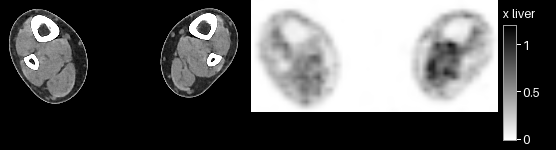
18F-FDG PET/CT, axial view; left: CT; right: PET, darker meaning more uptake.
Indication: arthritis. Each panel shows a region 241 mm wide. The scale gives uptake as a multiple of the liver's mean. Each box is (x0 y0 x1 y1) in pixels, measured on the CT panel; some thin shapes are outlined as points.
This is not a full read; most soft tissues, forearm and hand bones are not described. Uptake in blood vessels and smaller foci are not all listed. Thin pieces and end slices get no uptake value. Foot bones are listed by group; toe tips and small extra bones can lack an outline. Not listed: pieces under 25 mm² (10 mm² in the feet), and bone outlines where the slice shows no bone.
The slice passes through the lower legs.
On this slice:
Left fibula: (207 53 220 66)
Right fibula: (25 55 37 69)
Left tibia: (189 12 217 40); about 0.1 x liver
Right tibia: (31 15 59 41); about 0.1 x liver